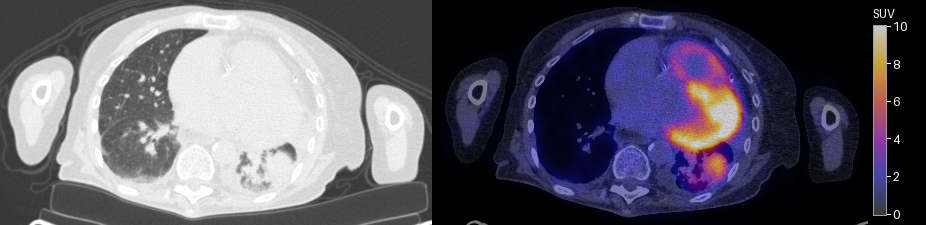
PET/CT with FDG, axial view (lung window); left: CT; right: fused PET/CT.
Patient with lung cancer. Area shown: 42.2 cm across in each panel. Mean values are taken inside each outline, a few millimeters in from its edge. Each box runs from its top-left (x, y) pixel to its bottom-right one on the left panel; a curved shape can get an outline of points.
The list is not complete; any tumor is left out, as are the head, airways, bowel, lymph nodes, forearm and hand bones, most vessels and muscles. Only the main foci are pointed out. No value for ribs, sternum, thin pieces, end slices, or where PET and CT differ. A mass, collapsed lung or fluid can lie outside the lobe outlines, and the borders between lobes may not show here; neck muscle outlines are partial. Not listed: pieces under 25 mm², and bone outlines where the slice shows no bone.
The slice passes through the chest.
The right lower lobe is at (102, 111) to (175, 182), SUVmean about 0.6. The right middle lobe is at (98, 39) to (191, 132), SUVmean about 0.5. Right upper lobe at (133, 28) to (206, 53). Myocardium outline (251, 80) (278, 80) (289, 88) (290, 95) (296, 97) (301, 109) (298, 121) (286, 137) (270, 144) (251, 144) (240, 136) (242, 131) (254, 136) (272, 134) (288, 118) (288, 106) (281, 101) (281, 96) (252, 93) (247, 86): SUVmean about 8.0. Left atrium, (182, 99) to (238, 132), SUVmean about 2.0. Right atrium, (170, 42) to (218, 103), SUVmean about 1.6. The left ventricle is at (230, 87) to (287, 135), SUVmean about 5.3. Right ventricle, (229, 41) to (288, 81), SUVmean about 3.2. The aorta is at (212, 140) to (235, 164) and (219, 73) to (237, 92), SUVmean about 1.7. Left deep back muscles: (198, 197) to (244, 210). The right deep back muscles are at (152, 193) to (188, 209). Left humerus (386, 105) to (403, 129): SUVmean about 0.5. Right humerus (32, 80) to (50, 104): SUVmean about 0.5. The sternum is at (201, 14) to (233, 28). Vertebra, (176, 145) to (214, 180) and (175, 185) to (212, 203), SUVmean about 1.9. Right ribs at (138, 30) to (157, 43) and (112, 56) to (123, 66) and (99, 76) to (107, 86) and (93, 96) to (98, 107) and (92, 119) to (97, 132) and (96, 148) to (101, 166) and (118, 185) to (135, 193). Left ribs: (279, 37) to (292, 53) and (305, 70) to (317, 81) and (316, 94) to (323, 106) and (316, 116) to (323, 130) and (309, 137) to (314, 152) and (292, 164) to (301, 180) and (255, 193) to (275, 201).
A focus of increased uptake lies in the chest, left of the midline, at (244, 152) to (294, 192); peak SUV 7.9 in this picture.